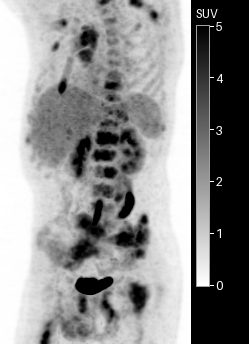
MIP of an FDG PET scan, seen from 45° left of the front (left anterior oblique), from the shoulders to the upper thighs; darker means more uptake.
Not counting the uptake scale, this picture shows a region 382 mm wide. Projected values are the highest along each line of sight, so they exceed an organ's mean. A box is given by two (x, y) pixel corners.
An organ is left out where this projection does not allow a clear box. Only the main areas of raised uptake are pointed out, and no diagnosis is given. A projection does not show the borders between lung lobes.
Liver, (27, 82)-(112, 170), projected value about SUV 2.6. Spleen, (118, 93)-(165, 140), projected value about SUV 2.2. The left kidney is at (112, 126)-(151, 177), peak above SUV 5, the top of the scale. The right kidney is at (68, 131)-(100, 182), peak above SUV 5, the top of the scale. Urinary bladder (73, 275)-(114, 296): peak above SUV 5, the top of the scale.
There is a focus of increased uptake over the spine (peak above SUV 5, the top of the scale), at (95, 130)-(119, 146). Focal uptake over the spine, at (103, 166)-(117, 179): peak above SUV 5, the top of the scale. Focal uptake over the sternum, at (57, 80)-(67, 95): peak above SUV 5, the top of the scale. There is a focus of increased uptake over the spine (peak above SUV 5, the top of the scale), at (92, 149)-(116, 161). Focal uptake over the sacrum, at (114, 230)-(139, 248): peak above SUV 5, the top of the scale. A focus of increased uptake lies over the spine, at (103, 79)-(119, 89); peak above SUV 5, the top of the scale.
Further areas of uptake project over the abdomen or pelvis at (117, 190)-(135, 218), (92, 199)-(103, 225) and (101, 298)-(114, 318); brightest of these: peak above SUV 5, the top of the scale.